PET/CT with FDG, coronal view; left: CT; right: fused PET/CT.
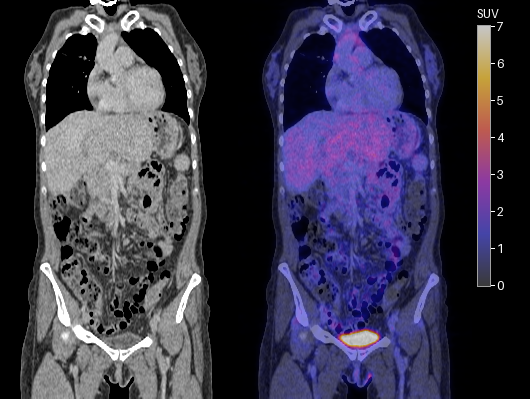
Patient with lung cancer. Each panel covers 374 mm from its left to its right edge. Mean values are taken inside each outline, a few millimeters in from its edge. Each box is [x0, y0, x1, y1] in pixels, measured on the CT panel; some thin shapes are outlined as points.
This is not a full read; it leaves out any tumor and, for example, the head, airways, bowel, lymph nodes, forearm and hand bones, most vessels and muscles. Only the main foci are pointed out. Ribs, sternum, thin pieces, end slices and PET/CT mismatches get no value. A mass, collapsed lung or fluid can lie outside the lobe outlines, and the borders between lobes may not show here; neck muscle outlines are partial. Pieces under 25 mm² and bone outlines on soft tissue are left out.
The plane lies in the front part of the trunk.
The urinary bladder is at [102, 333, 140, 347], peak over SUV 7, where the scale ends. The liver is at [44, 111, 152, 196], SUVmean about 2.1. Left lower lobe at [170, 109, 189, 123]. Right lower lobe, [45, 103, 82, 130], SUVmean about 0.4. Right middle lobe [45, 67, 91, 110]: SUVmean about 0.4. Left upper lobe, [122, 28, 186, 111], SUVmean about 0.4. The right upper lobe is at [51, 34, 96, 68], SUVmean about 0.4. The pancreas is at [88, 169, 113, 198] and [116, 163, 140, 175], SUVmean about 1.6. Spleen: [175, 155, 189, 169]. Stomach, [146, 112, 176, 156], SUVmean about 1.7. Myocardium, [121, 66, 164, 111], SUVmean about 1.4. Right atrium, [85, 64, 110, 111], SUVmean about 1.4. Left ventricle [130, 71, 157, 106]: SUVmean about 1.4. Right ventricle [109, 82, 129, 113]: SUVmean about 1.6. Aorta [96, 34, 121, 81]: SUVmean about 1.6. Left external iliac or femoral artery at [154, 313, 159, 319]. The right external iliac artery is at [81, 305, 84, 312]. The left external iliac or femoral vein is at [149, 317, 156, 332]. Right external iliac or femoral vein at [82, 311, 87, 323]. Portal and splenic vein [104, 159, 124, 175]: SUVmean about 1.6. Pulmonary artery [115, 47, 132, 65]: SUVmean about 1.5. Right gluteus medius, [36, 285, 46, 323], SUVmean about 0.6. The left gluteus minimus is at [186, 292, 195, 319], SUVmean about 0.6. Right gluteus minimus [44, 275, 54, 321]: SUVmean about 0.5. The left iliopsoas is at [158, 287, 185, 353], SUVmean about 0.7. The right iliopsoas is at [58, 283, 79, 323] and [55, 345, 72, 361], SUVmean about 0.8. Left ilium outline 193,273 199,275 199,282 190,288 182,316 179,321 175,321 177,309 185,295: SUVmean about 1.3. The left pubic bone is at outline 144,337 148,337 151,341 148,346 137,347 123,361 119,359 119,350 136,345, SUVmean about 1.4. Right ilium and acetabulum outline 43,262 47,262 50,268 51,276 61,294 70,325 62,323 57,316 57,298 55,297 54,287 49,277 40,269: SUVmean about 1.4. Right acetabulum and pubic bone, outline 74,326 80,326 83,330 100,339 107,347 117,350 117,357 112,359 103,347 95,342 85,342 82,338 76,336 73,329, SUVmean about 1.0. Left clavicle [121, 11, 138, 29]: SUVmean about 1.1. The right clavicle is at [85, 15, 103, 31], SUVmean about 1.2. Right femur: [61, 332, 68, 340]. Right ribs at [79, 28, 86, 35] and [66, 34, 70, 38] and [52, 51, 56, 57] and [46, 64, 50, 70] and [43, 79, 45, 85] and [43, 96, 44, 102] and [41, 114, 44, 123] and [41, 137, 44, 145] and [41, 163, 44, 169] and [43, 187, 45, 192]. Left ribs at [139, 22, 145, 29] and [154, 28, 159, 35] and [168, 47, 172, 51] and [177, 60, 181, 66] and [183, 75, 186, 81] and [187, 90, 190, 98] and [188, 109, 192, 117] and [191, 135, 194, 141] and [193, 161, 195, 168].